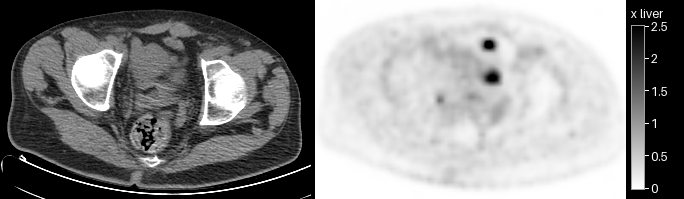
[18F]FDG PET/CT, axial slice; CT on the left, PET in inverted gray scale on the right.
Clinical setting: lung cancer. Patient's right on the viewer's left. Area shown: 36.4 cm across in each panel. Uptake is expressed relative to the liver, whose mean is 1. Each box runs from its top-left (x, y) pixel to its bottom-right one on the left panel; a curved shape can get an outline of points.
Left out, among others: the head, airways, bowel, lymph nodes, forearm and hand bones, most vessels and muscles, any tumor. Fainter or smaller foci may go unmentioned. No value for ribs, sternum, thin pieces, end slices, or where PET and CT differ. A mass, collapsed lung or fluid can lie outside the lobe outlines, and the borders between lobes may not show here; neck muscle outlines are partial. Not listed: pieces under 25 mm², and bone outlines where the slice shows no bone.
Pelvis.
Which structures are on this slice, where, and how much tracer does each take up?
The bladder is at (173, 71) to (183, 81). Left external iliac or femoral artery at (215, 46) to (229, 55). Right external iliac or femoral artery at (107, 36) to (117, 44). Left external iliac or femoral vein: (200, 49) to (215, 59). The right external iliac or femoral vein is at (115, 43) to (125, 54). Left gluteus maximus (171, 133) to (269, 169): about 0.3 x liver. The right gluteus maximus is at (45, 108) to (129, 167), about 0.3 x liver. Left gluteus medius: (254, 97) to (285, 132). Right gluteus medius (22, 47) to (53, 104): about 0.4 x liver. Left gluteus minimus at outline (267, 85) (273, 86) (270, 99) (250, 118) (243, 120) (241, 118) (244, 112). Right gluteus minimus (48, 51) to (77, 99): about 0.4 x liver. The left iliopsoas muscle is at (226, 52) to (262, 70), about 0.3 x liver. Right iliopsoas muscle, (67, 30) to (106, 52), about 0.4 x liver. Left iliac bone and acetabulum, (200, 60) to (244, 124), about 0.2 x liver. Right iliac bone and acetabulum, (71, 50) to (121, 110), about 0.3 x liver. Coccyx or lowest sacrum: (141, 157) to (161, 166). Left femur (215, 74) to (244, 103): about 0.1 x liver. Right femur at (89, 68) to (97, 76).
There is increased uptake at (169, 40) to (178, 48) (peak above the display maximum of 2.5 x liver).